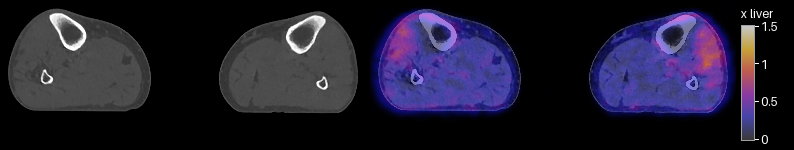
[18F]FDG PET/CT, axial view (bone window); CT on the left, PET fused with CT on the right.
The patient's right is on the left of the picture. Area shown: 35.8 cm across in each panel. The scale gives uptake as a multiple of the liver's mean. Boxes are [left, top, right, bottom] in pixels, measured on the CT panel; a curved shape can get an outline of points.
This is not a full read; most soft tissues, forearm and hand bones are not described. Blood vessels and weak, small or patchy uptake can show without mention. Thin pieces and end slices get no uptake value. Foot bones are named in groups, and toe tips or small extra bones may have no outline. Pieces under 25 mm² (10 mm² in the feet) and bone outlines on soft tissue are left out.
Lower legs.
Anatomy and uptake:
Left fibula: [317, 76, 328, 88]
Right fibula: [40, 69, 52, 84]
Left tibia: [286, 14, 325, 53]; mean uptake 0.1 times the liver's
Right tibia: [50, 11, 85, 50]; mean uptake 0.2 times the liver's